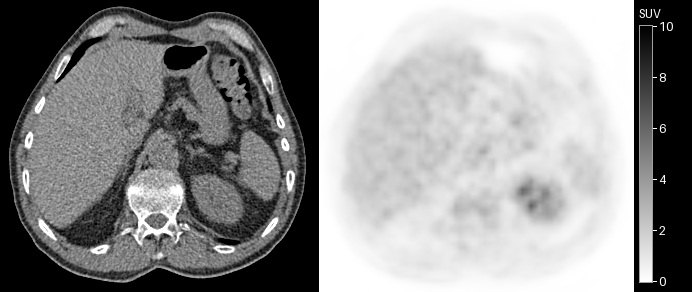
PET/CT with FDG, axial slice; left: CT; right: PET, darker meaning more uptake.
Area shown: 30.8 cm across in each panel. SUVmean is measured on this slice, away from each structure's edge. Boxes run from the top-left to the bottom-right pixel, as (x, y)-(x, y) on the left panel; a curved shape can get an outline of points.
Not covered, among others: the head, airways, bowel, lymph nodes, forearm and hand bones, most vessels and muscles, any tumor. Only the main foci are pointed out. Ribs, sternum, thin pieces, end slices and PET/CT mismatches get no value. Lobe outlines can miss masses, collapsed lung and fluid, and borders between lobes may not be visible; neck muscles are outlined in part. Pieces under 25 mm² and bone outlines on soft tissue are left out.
Abdominal level.
Left adrenal gland: (186, 144)-(206, 159). Right adrenal gland: (120, 153)-(131, 177). The left kidney is at (192, 173)-(242, 223), SUVmean about 3.7, above the liver. Liver (30, 40)-(166, 226): SUVmean about 2.0. Right lower lobe: (63, 41)-(93, 74). The pancreas is at (175, 97)-(200, 120). Spleen, (240, 130)-(280, 199), SUVmean about 1.6, below the liver. Stomach (161, 44)-(228, 143): SUVmean about 1.0, below the liver. Aorta (149, 140)-(177, 166): SUVmean about 2.2, similar to the liver. The inferior vena cava is at (124, 135)-(142, 152). Portal and splenic vein: (123, 103)-(136, 120) and (226, 152)-(236, 162). Left deep back muscles (164, 237)-(222, 265): SUVmean about 0.9. Right deep back muscles (84, 240)-(153, 266): SUVmean about 1.0. Vertebra, (127, 186)-(183, 243), SUVmean about 2.3. The right ribs are at (55, 56)-(69, 77) and (35, 97)-(43, 112) and (26, 132)-(32, 146) and (23, 169)-(28, 192) and (38, 220)-(54, 239) and (90, 244)-(108, 253). Left ribs: (263, 75)-(273, 91) and (277, 115)-(283, 126) and (281, 138)-(288, 149) and (287, 170)-(294, 189) and (263, 218)-(277, 236) and (214, 246)-(234, 253).
Increased uptake in or close to the left kidney lies at (199, 182)-(213, 196) and (208, 189)-(230, 211); brightest of these: peak SUV 6.0 in this picture.